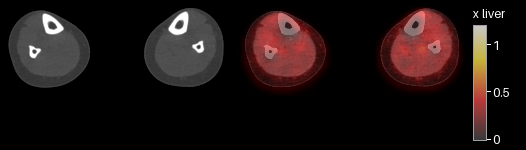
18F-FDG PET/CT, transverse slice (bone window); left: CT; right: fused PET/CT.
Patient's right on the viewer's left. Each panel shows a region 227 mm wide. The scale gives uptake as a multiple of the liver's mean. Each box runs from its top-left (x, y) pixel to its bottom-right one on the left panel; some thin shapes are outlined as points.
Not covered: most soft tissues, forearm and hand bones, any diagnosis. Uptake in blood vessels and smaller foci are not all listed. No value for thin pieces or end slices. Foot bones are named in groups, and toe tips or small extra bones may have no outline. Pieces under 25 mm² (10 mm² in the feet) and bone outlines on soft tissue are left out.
Lower legs.
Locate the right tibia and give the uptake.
At (41, 13) to (63, 35); mean uptake 0.1 times the liver's.
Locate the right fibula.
At (28, 45) to (40, 58).
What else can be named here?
Left tibia: (168, 11) to (189, 36); mean uptake 0.1 times the liver's
Left fibula: (192, 40) to (204, 53)